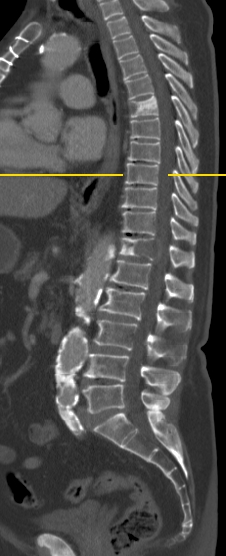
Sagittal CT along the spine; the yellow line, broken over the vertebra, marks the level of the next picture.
The line runs through the body of T9.
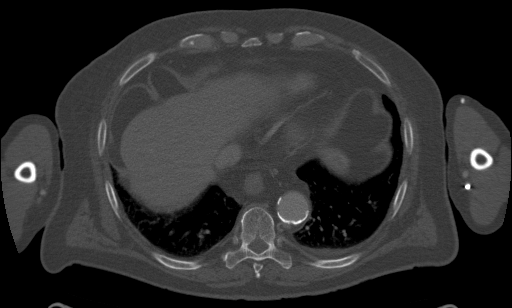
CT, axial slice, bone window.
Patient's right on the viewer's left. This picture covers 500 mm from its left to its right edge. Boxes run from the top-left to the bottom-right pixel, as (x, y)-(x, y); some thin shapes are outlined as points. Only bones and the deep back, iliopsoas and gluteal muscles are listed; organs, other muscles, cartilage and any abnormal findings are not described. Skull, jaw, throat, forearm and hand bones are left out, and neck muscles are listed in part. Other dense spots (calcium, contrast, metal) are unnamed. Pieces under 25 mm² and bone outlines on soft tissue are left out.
[{"structure": "part of T8", "location": "(254, 263)-(262, 274)"}, {"structure": "T9 vertebra", "location": "(224, 207)-(291, 268)"}, {"structure": "left 6th rib", "location": "outline (357, 50) (363, 57) (376, 64) (384, 72) (390, 83) (383, 82) (367, 66) (363, 65) (355, 57)"}, {"structure": "left 7th rib", "location": "(405, 118)-(413, 153)"}, {"structure": "left 8th rib", "location": "(392, 180)-(407, 217)"}, {"structure": "left 9th rib", "location": "(310, 254)-(359, 268)"}, {"structure": "right 6th rib", "location": "outline (149, 54) (153, 58) (151, 62) (143, 66) (130, 79) (120, 83) (121, 77) (126, 73) (126, 70)"}, {"structure": "right 7th rib", "location": "(98, 120)-(105, 156)"}, {"structure": "right 8th rib", "location": "(106, 181)-(119, 217)"}, {"structure": "right 9th rib", "location": "(154, 254)-(200, 270) and (223, 252)-(230, 259)"}, {"structure": "sternum", "location": "(242, 38)-(261, 46)"}, {"structure": "left humerus", "location": "(469, 147)-(492, 170)"}, {"structure": "right humerus", "location": "(14, 161)-(36, 184)"}, {"structure": "left deep back muscles", "location": "(263, 263)-(313, 282)"}, {"structure": "right deep back muscles", "location": "(201, 263)-(251, 282)"}]